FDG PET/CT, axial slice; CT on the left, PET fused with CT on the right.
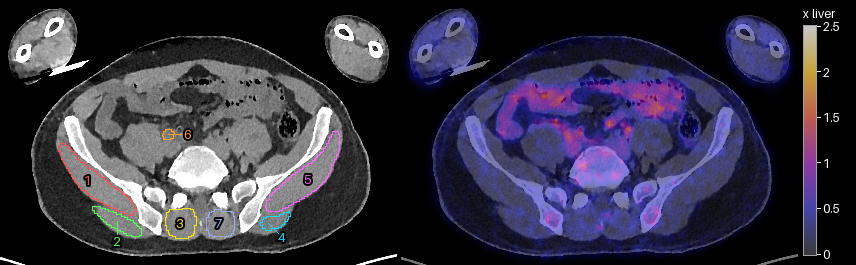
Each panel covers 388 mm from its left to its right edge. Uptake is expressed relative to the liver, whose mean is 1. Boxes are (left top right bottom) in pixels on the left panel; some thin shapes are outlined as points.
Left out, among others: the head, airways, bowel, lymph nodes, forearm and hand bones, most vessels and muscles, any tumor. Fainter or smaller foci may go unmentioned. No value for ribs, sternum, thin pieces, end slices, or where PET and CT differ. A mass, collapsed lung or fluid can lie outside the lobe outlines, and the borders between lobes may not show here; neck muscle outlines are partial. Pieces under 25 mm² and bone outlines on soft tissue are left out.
Pelvic level.
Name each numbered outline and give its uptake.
1: right gluteus medius, mean uptake 0.2 times the liver's
2: right gluteus maximus, mean uptake 0.3 times the liver's
3: right deep back muscles, mean uptake 0.3 times the liver's
4: left gluteus maximus
5: left gluteus medius, mean uptake 0.2 times the liver's
6: right iliac artery
7: left deep back muscles, mean uptake 0.3 times the liver's
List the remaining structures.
Left iliac vein: (206 137 230 159); mean uptake 0.7 times the liver's
Right iliac vein: (163 139 177 158)
Left psoas: (226 120 268 161); mean uptake 0.2 times the liver's
Left iliacus: outline 311,119 313,125 307,150 287,167 258,173 263,163 287,151 297,141; mean uptake 0.2 times the liver's
Right iliopsoas: (85 125 162 179); mean uptake 0.2 times the liver's
Left ilium: outline 321,107 329,107 332,111 323,146 271,188 261,202 257,221 246,232 241,232 239,214 258,192 258,177 284,173 307,152; mean uptake 0.6 times the liver's
Right ilium: outline 69,114 76,116 83,143 94,160 121,181 139,185 143,201 162,216 159,235 138,221 138,210 128,193 75,152 64,126 64,118; mean uptake 0.6 times the liver's
Sacrum: (230 181 255 203) and (144 187 165 206) and (173 194 186 204) and (213 193 228 203); mean uptake 0.6 times the liver's
Vertebra: (169 147 228 186); mean uptake 0.7 times the liver's